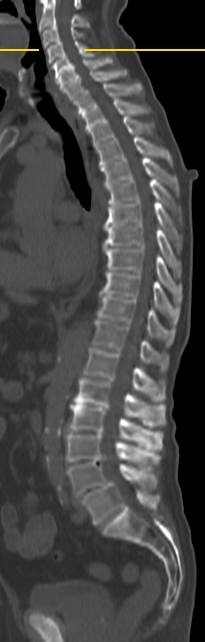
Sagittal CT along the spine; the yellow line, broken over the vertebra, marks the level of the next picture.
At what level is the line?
Level: C4.
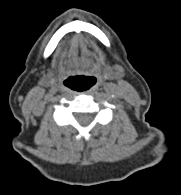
Axial CT, soft-tissue window.
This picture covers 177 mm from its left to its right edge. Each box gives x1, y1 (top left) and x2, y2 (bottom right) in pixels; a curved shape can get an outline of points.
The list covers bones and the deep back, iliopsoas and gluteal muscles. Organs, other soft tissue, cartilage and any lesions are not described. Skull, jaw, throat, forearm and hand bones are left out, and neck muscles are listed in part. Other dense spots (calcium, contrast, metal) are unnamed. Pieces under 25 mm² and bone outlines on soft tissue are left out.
| Structure | Location |
|---|---|
| C4 vertebra | x1=55 y1=95 x2=97 y2=139 and x1=104 y1=101 x2=114 y2=108 |
| part of C5 | x1=89 y1=109 x2=111 y2=128 |